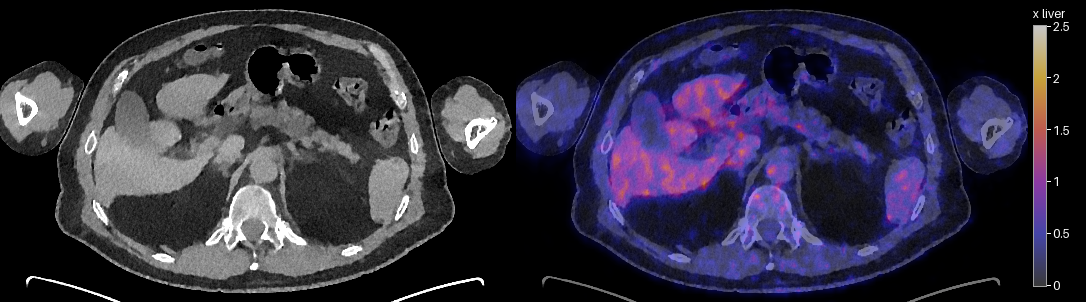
18F-FDG PET/CT, axial slice; left: CT; right: fused PET/CT.
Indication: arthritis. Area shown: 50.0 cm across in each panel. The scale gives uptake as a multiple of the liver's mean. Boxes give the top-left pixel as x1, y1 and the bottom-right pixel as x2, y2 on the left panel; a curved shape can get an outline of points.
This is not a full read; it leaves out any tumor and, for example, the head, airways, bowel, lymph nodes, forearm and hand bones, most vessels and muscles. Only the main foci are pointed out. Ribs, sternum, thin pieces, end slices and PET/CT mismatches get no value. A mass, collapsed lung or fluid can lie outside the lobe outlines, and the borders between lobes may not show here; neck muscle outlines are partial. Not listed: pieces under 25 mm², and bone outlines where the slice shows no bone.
Abdomen.
Left adrenal gland at x1=290 y1=148 x2=307 y2=164. Right adrenal gland: x1=215 y1=162 x2=231 y2=174. Gallbladder, x1=115 y1=92 x2=165 y2=154, mean uptake 0.4 times the liver's. The liver is at x1=93 y1=127 x2=209 y2=204 and x1=156 y1=75 x2=226 y2=117 and x1=150 y1=121 x2=178 y2=147 and x1=219 y1=136 x2=243 y2=151, mean uptake on this slice 1.0 times the whole liver's mean. Pancreas, outline 264,104 295,105 312,116 315,128 324,128 338,136 360,158 353,160 322,149 315,141 292,137 266,121 250,120 247,113 256,105, mean uptake 0.5 times the liver's. Spleen, x1=370 y1=159 x2=409 y2=220, mean uptake 0.7 times the liver's. Stomach, x1=210 y1=44 x2=320 y2=118, mean uptake 0.3 times the liver's. Aorta, x1=250 y1=150 x2=277 y2=181, mean uptake 0.7 times the liver's. Inferior vena cava x1=213 y1=150 x2=238 y2=163: mean uptake 0.9 times the liver's. Portal and splenic vein: x1=199 y1=135 x2=220 y2=152 and x1=301 y1=138 x2=312 y2=147. Left deep back muscles, x1=261 y1=245 x2=331 y2=273, mean uptake 0.4 times the liver's. The right deep back muscles are at x1=183 y1=246 x2=248 y2=275, mean uptake 0.4 times the liver's. Left humerus, x1=465 y1=116 x2=496 y2=147, mean uptake 0.2 times the liver's. The right humerus is at x1=15 y1=92 x2=37 y2=124, mean uptake 0.2 times the liver's. Vertebra x1=224 y1=185 x2=283 y2=247: mean uptake 0.6 times the liver's. Right ribs: x1=84 y1=133 x2=96 y2=153 and x1=94 y1=202 x2=108 y2=224 and x1=207 y1=222 x2=227 y2=244 and x1=154 y1=254 x2=174 y2=261. Left ribs at x1=395 y1=93 x2=405 y2=107 and x1=411 y1=134 x2=417 y2=153 and x1=395 y1=197 x2=408 y2=221 and x1=280 y1=223 x2=304 y2=244 and x1=341 y1=246 x2=360 y2=255.